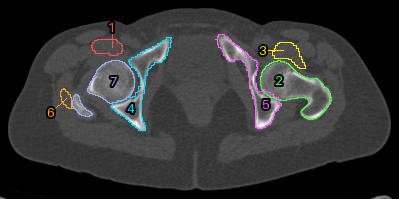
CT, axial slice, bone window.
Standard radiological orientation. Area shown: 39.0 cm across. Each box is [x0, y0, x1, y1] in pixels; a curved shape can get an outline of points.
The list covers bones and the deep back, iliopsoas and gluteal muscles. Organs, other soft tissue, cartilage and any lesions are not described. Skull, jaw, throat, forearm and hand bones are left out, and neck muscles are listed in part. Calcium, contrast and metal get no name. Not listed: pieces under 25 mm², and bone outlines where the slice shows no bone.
The slice passes through the pelvis.
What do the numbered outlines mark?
1: right iliopsoas muscle
2: left femur
3: left iliopsoas muscle
4: right pelvic bone around the acetabulum
5: left acetabulum, superior pubic ramus and ischium
6: right gluteus medius
7: right femur
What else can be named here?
Left gluteus maximus: [222, 119, 331, 162]
Right gluteus maximus: [58, 112, 173, 158]